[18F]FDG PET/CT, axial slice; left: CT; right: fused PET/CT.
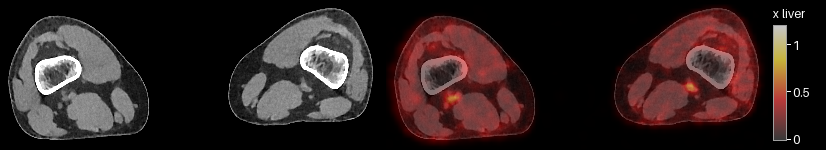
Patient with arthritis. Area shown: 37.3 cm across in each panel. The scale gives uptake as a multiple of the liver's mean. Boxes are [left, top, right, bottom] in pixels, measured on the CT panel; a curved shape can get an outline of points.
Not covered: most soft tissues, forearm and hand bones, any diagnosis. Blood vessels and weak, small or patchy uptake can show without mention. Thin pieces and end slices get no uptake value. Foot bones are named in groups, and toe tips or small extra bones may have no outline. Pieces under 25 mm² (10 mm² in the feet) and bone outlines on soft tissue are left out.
Thigh level.
Anatomy and uptake:
- Left femur: [299, 45, 349, 88]; about 0.1 x liver
- Right femur: [35, 54, 82, 93]; about 0.1 x liver